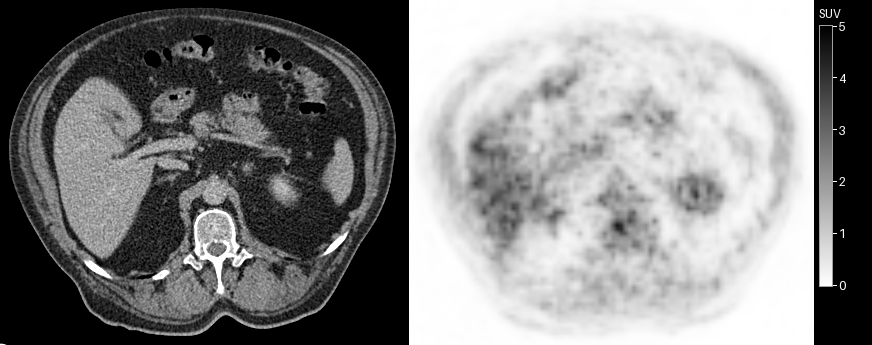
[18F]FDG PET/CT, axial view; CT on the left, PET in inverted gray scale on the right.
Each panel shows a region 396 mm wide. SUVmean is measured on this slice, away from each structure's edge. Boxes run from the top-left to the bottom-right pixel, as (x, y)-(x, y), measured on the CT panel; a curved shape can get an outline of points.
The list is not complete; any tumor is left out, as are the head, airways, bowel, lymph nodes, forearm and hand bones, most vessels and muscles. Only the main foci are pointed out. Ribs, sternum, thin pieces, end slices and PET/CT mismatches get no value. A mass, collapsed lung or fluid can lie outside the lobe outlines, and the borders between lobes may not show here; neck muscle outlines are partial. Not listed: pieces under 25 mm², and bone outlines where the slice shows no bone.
Abdominal level.
| Structure | Location | Uptake |
|---|---|---|
| left adrenal gland | (242, 161)-(252, 174) | - |
| right adrenal gland | (156, 174)-(177, 184) | - |
| gallbladder | (102, 112)-(115, 127) | - |
| left kidney | (270, 175)-(297, 204) | - |
| liver | (53, 77)-(160, 257) | SUVmean 2.1 |
| pancreas | (190, 111)-(272, 147) | SUVmean 1.4 |
| spleen | (322, 138)-(354, 204) | - |
| stomach | (152, 88)-(194, 117) | SUVmean 0.9 |
| aorta | (202, 178)-(226, 204) | SUVmean 1.7 |
| inferior vena cava | (158, 157)-(187, 170) | - |
| portal and splenic vein | outline (187, 135) (197, 138) (194, 148) (156, 151) (121, 162) (122, 158) (148, 143) and outline (213, 132) (220, 132) (221, 134) (229, 134) (230, 135) (234, 135) (235, 137) (243, 137) (244, 138) (247, 138) (248, 140) (254, 141) (256, 145) (258, 146) (263, 146) (264, 148) (277, 148) (278, 149) (281, 149) (282, 151) (286, 152) (286, 156) (285, 156) (284, 154) (278, 153) (278, 152) (275, 150) (268, 150) (267, 148) (261, 148) (260, 147) (250, 147) (249, 145) (247, 145) (246, 144) (241, 144) (240, 142) (232, 142) (231, 140) (225, 140) (224, 139) (215, 139) (214, 137) (210, 137) (210, 135) (208, 134) (212, 134) | SUVmean 1.7 |
| left deep back muscles | (225, 258)-(304, 308) | SUVmean 1.1 |
| right deep back muscles | (135, 271)-(214, 314) | SUVmean 1.2 |
| vertebra | outline (213, 209) (231, 217) (237, 245) (235, 253) (240, 254) (243, 249) (252, 255) (238, 265) (233, 265) (234, 256) (221, 261) (221, 293) (216, 291) (218, 277) (213, 261) (201, 259) (195, 251) (196, 218) and (184, 255)-(201, 268) | SUVmean 2.5 |
| right ribs | (84, 260)-(109, 277) and (152, 271)-(167, 279) | - |
| left rib | (325, 231)-(348, 253) | - |